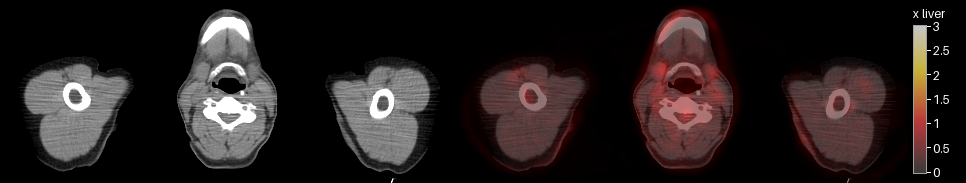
FDG PET/CT, axial slice; CT on the left, PET fused with CT on the right.
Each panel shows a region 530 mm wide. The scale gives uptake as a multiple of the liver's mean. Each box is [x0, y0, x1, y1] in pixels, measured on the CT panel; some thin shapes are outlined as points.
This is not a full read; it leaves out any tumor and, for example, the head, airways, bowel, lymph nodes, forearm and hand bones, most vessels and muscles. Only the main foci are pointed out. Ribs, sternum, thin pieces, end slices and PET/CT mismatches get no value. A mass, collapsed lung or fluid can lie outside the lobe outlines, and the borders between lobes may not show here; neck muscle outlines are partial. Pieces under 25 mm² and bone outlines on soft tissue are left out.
Level of the middle cervical spine.
The left humerus is at [370, 89, 393, 118], about 0.3 x liver. Right humerus, [64, 83, 89, 110], about 0.4 x liver. The cervical vertebra is at [204, 98, 255, 129], about 0.6 x liver.